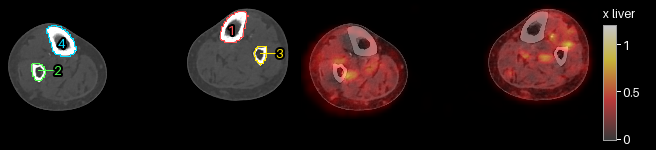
PET/CT with FDG, axial slice (bone window); CT on the left, PET fused with CT on the right.
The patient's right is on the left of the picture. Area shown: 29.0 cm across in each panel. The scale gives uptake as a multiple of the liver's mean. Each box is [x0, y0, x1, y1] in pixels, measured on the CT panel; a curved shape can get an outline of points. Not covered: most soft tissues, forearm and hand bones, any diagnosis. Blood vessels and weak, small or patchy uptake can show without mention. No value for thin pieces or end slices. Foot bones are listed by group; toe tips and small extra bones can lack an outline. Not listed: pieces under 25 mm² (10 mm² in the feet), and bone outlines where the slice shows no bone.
Lower legs.
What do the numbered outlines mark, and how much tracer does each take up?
1: left tibia, mean uptake 0.1 times the liver's
2: right fibula
3: left fibula
4: right tibia, mean uptake 0.1 times the liver's